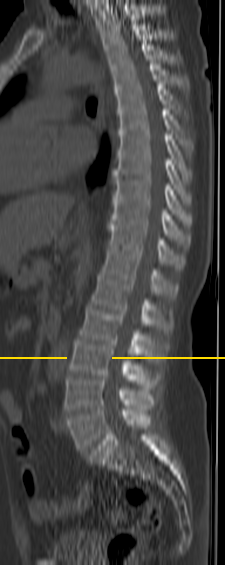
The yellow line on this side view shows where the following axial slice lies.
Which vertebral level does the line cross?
Level: L3.
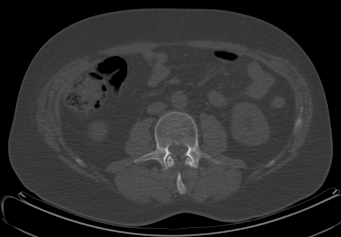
Axial CT, bone window.
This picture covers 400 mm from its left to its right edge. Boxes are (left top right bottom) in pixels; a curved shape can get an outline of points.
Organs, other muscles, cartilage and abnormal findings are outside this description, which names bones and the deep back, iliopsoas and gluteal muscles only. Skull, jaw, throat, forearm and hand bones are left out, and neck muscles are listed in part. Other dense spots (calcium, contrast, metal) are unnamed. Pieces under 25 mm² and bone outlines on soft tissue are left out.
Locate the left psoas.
At (200 115 225 153).
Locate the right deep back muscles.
At (118 166 174 201).
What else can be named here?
Left deep back muscles: (186 164 237 199)
Left 11th rib: (294 120 301 131)
L3 vertebra: outline 171,112 184,113 193,120 198,148 219,161 218,163 202,156 198,159 197,167 194,167 192,160 185,154 188,148 184,144 171,144 167,148 169,154 164,160 164,169 153,158 134,161 156,149 156,124 164,114
Part of L2: (177 175 185 193) and (167 156 173 166) and (185 158 191 165)
Left 12th rib: (267 161 273 166)
Right 12th rib: (76 159 83 165)
Right psoas: (127 120 150 155)